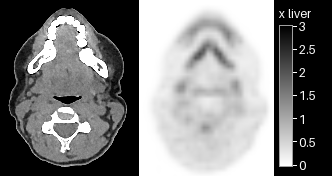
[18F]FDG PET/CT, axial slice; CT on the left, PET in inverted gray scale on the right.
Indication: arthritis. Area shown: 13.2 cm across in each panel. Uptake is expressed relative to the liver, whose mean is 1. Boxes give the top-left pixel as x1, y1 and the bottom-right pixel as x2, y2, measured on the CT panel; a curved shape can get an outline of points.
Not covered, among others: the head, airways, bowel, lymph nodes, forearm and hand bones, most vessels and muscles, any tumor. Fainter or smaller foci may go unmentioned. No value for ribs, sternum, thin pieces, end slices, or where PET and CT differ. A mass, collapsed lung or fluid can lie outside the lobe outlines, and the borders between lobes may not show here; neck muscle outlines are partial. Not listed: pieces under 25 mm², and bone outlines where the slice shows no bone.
Level of the middle cervical spine.
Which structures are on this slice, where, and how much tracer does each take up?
On this slice:
- Cervical vertebrae (parts of two levels): x1=58 y1=106 x2=72 y2=113 and outline 53,113 57,113 58,118 63,120 69,120 75,114 77,116 77,122 52,123 52,130 64,139 76,132 79,123 86,122 89,125 88,132 78,132 72,137 65,152 61,152 61,142 54,135 43,132 44,122 49,122
There is a focus of increased uptake at the level of the middle of the neck, over 4 cm in front of the spine, near the midline (peak uptake 2.0 times the liver's mean), at x1=54 y1=43 x2=71 y2=60. Focal uptake at the level of the middle of the neck, over 4 cm in front of the spine, at x1=73 y1=47 x2=87 y2=63: peak uptake 1.9 times the liver's mean.